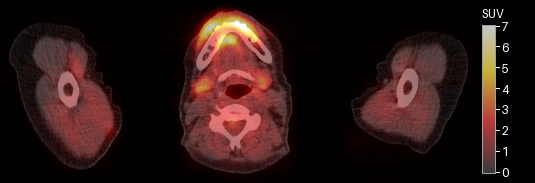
[18F]FDG PET/CT, axial slice; PET fused with CT.
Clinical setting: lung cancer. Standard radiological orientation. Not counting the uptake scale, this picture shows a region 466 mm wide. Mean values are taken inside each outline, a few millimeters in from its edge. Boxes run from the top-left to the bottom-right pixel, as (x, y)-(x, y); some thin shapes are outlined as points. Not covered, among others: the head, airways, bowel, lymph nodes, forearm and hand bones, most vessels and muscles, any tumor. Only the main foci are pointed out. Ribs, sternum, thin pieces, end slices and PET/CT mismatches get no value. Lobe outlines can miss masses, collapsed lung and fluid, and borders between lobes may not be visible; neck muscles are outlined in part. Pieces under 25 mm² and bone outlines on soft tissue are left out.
Level of the middle cervical spine.
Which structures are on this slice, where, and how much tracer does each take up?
Structures:
Left humerus: (397, 68)-(417, 107); mean SUV 1.0
Right humerus: (58, 72)-(78, 107); mean SUV 1.1
Cervical vertebrae (parts of two levels): (227, 105)-(243, 112) and outline (224, 108) (232, 116) (240, 116) (245, 108) (249, 117) (253, 114) (260, 117) (257, 127) (250, 128) (240, 137) (240, 147) (235, 145) (232, 148) (228, 136) (210, 127) (212, 114) (220, 116) (218, 109)
An area of increased uptake lies at the level of the middle of the neck, over 4 cm in front of the spine, near the midline, covering (197, 12)-(259, 53); peak above the display maximum of SUV 7. A focus of increased uptake lies at the level of the middle of the neck, right of the midline, in front of the spine, at (195, 77)-(210, 93); SUV up to 4.0 here. A focus of increased uptake lies at the level of the middle of the neck, left of the midline, in front of the spine, at (256, 74)-(266, 88); SUV up to 3.5 here.